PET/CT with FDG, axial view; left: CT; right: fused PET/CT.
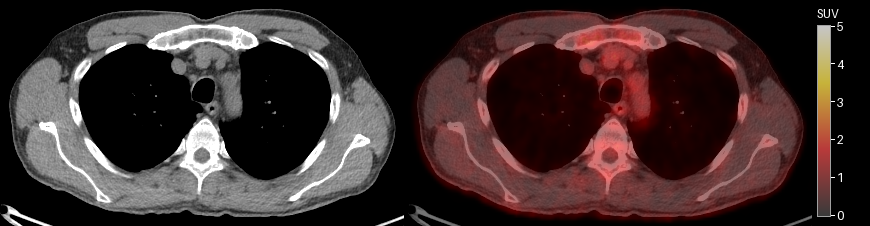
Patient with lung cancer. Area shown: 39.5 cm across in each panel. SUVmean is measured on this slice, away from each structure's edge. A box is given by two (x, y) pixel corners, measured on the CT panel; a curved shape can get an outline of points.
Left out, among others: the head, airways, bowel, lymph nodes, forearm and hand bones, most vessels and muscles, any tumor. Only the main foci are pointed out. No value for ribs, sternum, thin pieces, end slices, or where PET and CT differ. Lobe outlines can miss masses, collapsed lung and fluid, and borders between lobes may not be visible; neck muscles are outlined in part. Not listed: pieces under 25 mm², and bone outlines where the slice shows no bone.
Thoracic level.
Anatomy and uptake:
Left lower lobe: outline (228, 150) (285, 172) (273, 177) (258, 177) (235, 162)
Left upper lobe: (220, 43)-(330, 171); SUVmean about 0.3
Right upper lobe: (80, 46)-(200, 171); SUVmean about 0.4
Left deep back muscles: (205, 172)-(239, 198); SUVmean about 0.8
Right deep back muscles: (159, 170)-(195, 195); SUVmean about 0.9
Left scapula: outline (358, 134) (367, 138) (368, 142) (352, 148) (345, 156) (342, 165) (331, 176) (309, 187) (294, 200) (290, 198) (309, 184) (321, 180) (334, 171)
Right scapula: outline (42, 122) (51, 122) (55, 125) (62, 153) (73, 165) (88, 175) (109, 201) (97, 199) (93, 185) (81, 172) (65, 161) (58, 150) (54, 135) (40, 127)
Sternum: (173, 25)-(236, 48)
Vertebrae (parts of two levels): (190, 119)-(217, 136) and outline (190, 136) (217, 140) (216, 154) (228, 164) (228, 168) (210, 171) (202, 178) (199, 187) (197, 176) (190, 169) (174, 165) (186, 154); SUVmean about 1.5
Right ribs: (147, 37)-(157, 49) and (105, 43)-(123, 53) and (74, 62)-(88, 82) and (71, 101)-(81, 126) and (87, 141)-(118, 173) and (177, 141)-(184, 152)
Left ribs: (250, 35)-(257, 47) and (271, 38)-(291, 47) and (310, 53)-(328, 70) and (329, 96)-(338, 122) and (220, 143)-(226, 156) and (298, 143)-(323, 173)